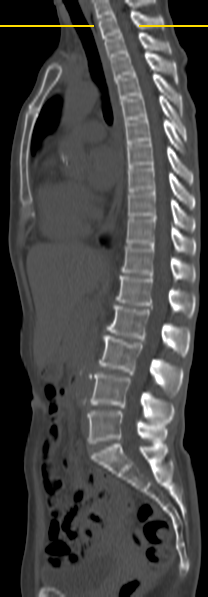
The yellow line on this side view shows where the following axial slice lies.
The slice is at T2.
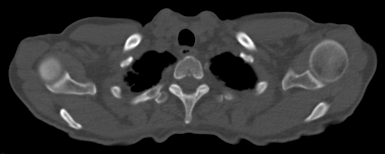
CT, axial slice, bone window.
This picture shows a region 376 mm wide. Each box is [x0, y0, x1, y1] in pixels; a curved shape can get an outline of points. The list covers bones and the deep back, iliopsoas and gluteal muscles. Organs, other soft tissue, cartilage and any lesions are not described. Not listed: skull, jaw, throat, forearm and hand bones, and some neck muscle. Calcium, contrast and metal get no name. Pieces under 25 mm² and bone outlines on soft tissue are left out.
[{"structure": "T2", "location": "[174, 57, 202, 79] and outline 169,86 181,89 185,94 193,94 197,88 202,89 207,86 208,90 191,108 190,122 185,122 186,109 183,101 169,90"}, {"structure": "part of T3", "location": "[155, 92, 167, 102] and [171, 85, 179, 88]"}, {"structure": "left rib 1", "location": "[240, 52, 253, 62]"}, {"structure": "left rib 2", "location": "[255, 81, 267, 94]"}, {"structure": "left rib 3", "location": "[224, 93, 233, 98]"}, {"structure": "right rib 1", "location": "[120, 57, 133, 67]"}, {"structure": "right rib 2", "location": "[111, 86, 121, 97]"}, {"structure": "right rib 3", "location": "[132, 84, 163, 102]"}, {"structure": "left clavicle", "location": "[235, 31, 256, 52]"}, {"structure": "right clavicle", "location": "[124, 32, 141, 49]"}, {"structure": "left humerus", "location": "[308, 39, 348, 85]"}, {"structure": "right humerus", "location": "[37, 55, 68, 85]"}, {"structure": "left scapula", "location": "[282, 68, 326, 89] and [306, 102, 330, 120]"}, {"structure": "right scapula", "location": "[46, 74, 96, 95] and [59, 108, 81, 128]"}, {"structure": "left paraspinal muscles", "location": "[195, 98, 224, 121]"}, {"structure": "right paraspinal muscles", "location": "[155, 98, 182, 119]"}]